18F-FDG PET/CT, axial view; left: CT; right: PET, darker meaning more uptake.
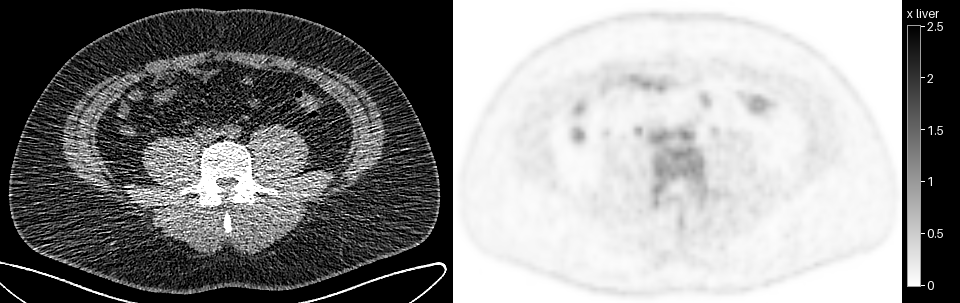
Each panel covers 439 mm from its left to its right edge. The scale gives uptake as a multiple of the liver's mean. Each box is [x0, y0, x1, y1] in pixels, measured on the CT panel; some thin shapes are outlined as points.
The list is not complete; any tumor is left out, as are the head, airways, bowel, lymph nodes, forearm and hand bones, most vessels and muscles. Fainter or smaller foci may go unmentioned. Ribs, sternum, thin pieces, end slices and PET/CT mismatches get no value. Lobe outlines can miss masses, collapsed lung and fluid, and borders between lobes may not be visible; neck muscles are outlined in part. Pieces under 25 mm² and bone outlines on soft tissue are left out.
Abdominal level.
| Structure | Location | Uptake |
|---|---|---|
| inferior vena cava | [197, 128, 214, 139] | - |
| left deep back muscles | [234, 197, 299, 250] | mean uptake 0.2 times the liver's |
| right deep back muscles | [157, 200, 221, 250] | mean uptake 0.2 times the liver's |
| left psoas | [250, 126, 304, 183] | mean uptake 0.2 times the liver's |
| right psoas | [145, 138, 201, 185] | mean uptake 0.2 times the liver's |
| vertebrae (parts of two levels) | [182, 141, 276, 203] and [208, 194, 221, 205] and [233, 194, 244, 202] and [223, 214, 230, 231] | mean uptake 0.8 times the liver's |